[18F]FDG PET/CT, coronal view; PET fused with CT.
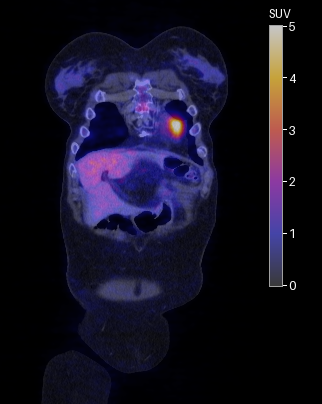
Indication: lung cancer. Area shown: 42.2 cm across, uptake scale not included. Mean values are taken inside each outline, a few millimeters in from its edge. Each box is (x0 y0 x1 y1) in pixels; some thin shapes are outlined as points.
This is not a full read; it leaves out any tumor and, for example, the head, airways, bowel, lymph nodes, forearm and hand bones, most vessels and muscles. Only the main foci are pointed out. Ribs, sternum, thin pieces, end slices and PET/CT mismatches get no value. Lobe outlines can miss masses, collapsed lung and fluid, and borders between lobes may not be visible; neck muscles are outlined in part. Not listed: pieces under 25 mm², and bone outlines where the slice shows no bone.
The plane lies in the front part of the trunk.
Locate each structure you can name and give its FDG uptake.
Liver, (77 150 166 225), mean SUV 1.7. Lower lobe of the left lung: (193 158 201 163). Lower lobe of the right lung: (76 149 88 158). Middle lobe of the right lung (80 102 126 150): mean SUV 0.4. Upper lobe of the left lung: outline 175,100 184,102 184,111 191,117 191,125 188,128 187,116 183,118 166,108 166,104 and (188 134 198 158). Stomach with its contents, (131 199 173 231), mean SUV 0.3. Sternum: (133 79 151 116). Right ribs at (94 91 103 101) and (86 107 94 118) and (80 126 88 136) and (70 142 77 152) and (68 164 75 174). Left ribs: (178 89 184 99) and (187 104 196 114) and (190 122 199 133) and (197 147 206 155).